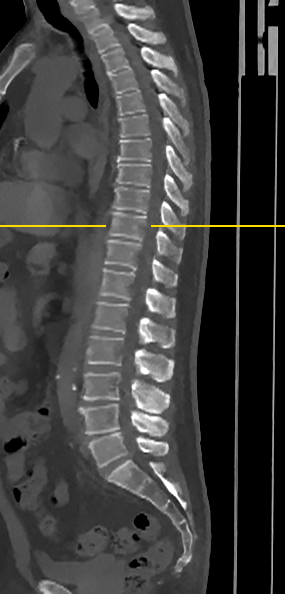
Sagittal CT along the spine; the yellow line, broken over the vertebra, marks the level of the next picture.
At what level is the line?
Level: T10.
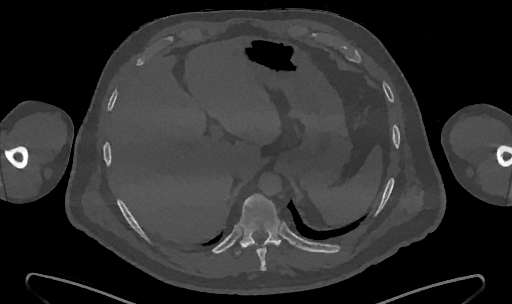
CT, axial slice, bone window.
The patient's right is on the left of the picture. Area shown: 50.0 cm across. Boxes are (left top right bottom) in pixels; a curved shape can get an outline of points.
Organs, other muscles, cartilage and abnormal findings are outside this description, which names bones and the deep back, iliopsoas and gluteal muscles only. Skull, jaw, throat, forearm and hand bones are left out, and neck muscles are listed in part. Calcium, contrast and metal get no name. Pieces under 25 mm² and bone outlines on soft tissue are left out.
[{"structure": "part of T9", "location": "(257 248 265 270)"}, {"structure": "T10 vertebra", "location": "(240 194 280 248)"}, {"structure": "left 6th rib", "location": "(348 53 359 62)"}, {"structure": "left 7th rib", "location": "(383 81 393 100)"}, {"structure": "left 8th rib", "location": "(392 124 399 148)"}, {"structure": "left 9th rib", "location": "(375 178 394 216)"}, {"structure": "left 10th rib", "location": "outline 282,222 290,232 303,240 337,244 340,248 334,253 324,253 297,247 281,236"}, {"structure": "right 7th rib", "location": "(107 89 117 110)"}, {"structure": "right 8th rib", "location": "(103 141 110 165)"}, {"structure": "right 9th rib", "location": "(117 198 150 242)"}, {"structure": "right 10th rib", "location": "(211 226 240 253)"}, {"structure": "left humerus", "location": "(496 145 511 167)"}, {"structure": "right humerus", "location": "(4 145 28 168)"}, {"structure": "left deep back muscles", "location": "(266 249 323 270)"}, {"structure": "right deep back muscles", "location": "(200 251 257 273)"}]